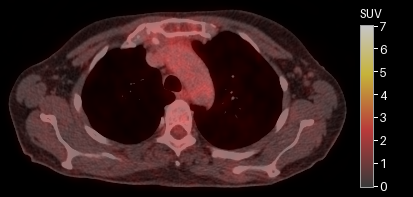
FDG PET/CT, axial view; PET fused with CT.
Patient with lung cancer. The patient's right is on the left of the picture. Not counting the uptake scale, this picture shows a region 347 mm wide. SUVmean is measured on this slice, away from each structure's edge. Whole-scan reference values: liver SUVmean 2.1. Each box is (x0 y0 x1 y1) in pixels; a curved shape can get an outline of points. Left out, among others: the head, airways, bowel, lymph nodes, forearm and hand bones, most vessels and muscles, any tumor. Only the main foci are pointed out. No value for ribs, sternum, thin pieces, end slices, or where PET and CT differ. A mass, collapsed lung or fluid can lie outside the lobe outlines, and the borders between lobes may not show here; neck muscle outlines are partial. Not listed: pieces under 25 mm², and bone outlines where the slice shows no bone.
Chest.
| Structure | Location | Uptake |
|---|---|---|
| lower lobe of the left lung | (198 125 251 147) | - |
| upper lobe of the left lung | (192 33 282 141) | mean SUV 0.5, well below the liver |
| upper lobe of the right lung | (83 47 174 143) | mean SUV 0.4, well below the liver |
| aorta | (167 45 212 104) | mean SUV 1.7, below the liver |
| left paraspinal muscles | (183 147 208 166) | mean SUV 0.7 |
| right paraspinal muscles | (144 145 172 164) | mean SUV 0.8 |
| right clavicle | (152 36 158 43) | - |
| left scapula | outline 307,119 311,119 312,124 304,127 295,144 277,159 275,163 277,174 271,176 261,169 251,168 241,172 235,171 239,165 264,166 271,163 295,140 300,123 | - |
| right scapula | outline 42,114 54,116 60,136 75,150 94,154 106,152 111,156 98,158 77,155 72,159 70,168 63,166 62,163 67,157 66,149 53,126 41,118 | - |
| sternum | (152 18 205 37) | - |
| vertebrae (parts of two levels) | (169 100 183 107) and (156 104 194 153) | mean SUV 1.6 |
| right ribs | (121 37 135 47) and (89 47 106 70) and (75 96 80 110) and (86 127 106 143) | - |
| left ribs | (240 30 259 52) and (280 76 286 90) and (277 110 286 130) and (212 149 252 158) | - |